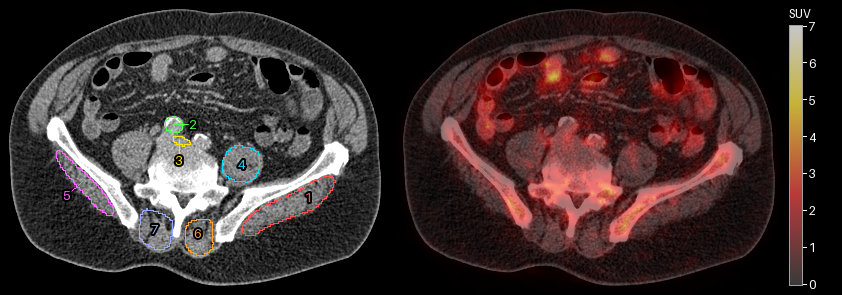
PET/CT with FDG, axial slice; CT on the left, PET fused with CT on the right.
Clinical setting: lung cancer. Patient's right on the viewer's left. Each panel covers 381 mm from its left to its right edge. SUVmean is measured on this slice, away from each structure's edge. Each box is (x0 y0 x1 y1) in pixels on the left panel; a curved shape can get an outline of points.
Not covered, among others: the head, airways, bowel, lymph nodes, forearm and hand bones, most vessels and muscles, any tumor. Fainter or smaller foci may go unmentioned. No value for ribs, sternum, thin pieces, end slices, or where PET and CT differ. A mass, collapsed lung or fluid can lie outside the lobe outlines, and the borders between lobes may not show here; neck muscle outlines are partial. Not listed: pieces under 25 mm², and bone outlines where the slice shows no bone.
Pelvis.
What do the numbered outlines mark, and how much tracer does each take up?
1: left gluteus medius, SUVmean about 0.6
2: right iliac artery, SUVmean about 1.1
3: left iliac vein
4: left psoas, SUVmean about 0.9
5: right gluteus medius, SUVmean about 0.7
6: left deep back muscles, SUVmean about 0.8
7: right deep back muscles, SUVmean about 0.7
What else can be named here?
Left iliac artery: (193 134 212 149)
Right iliac vein: (156 131 172 149)
Right psoas: (111 131 150 175); SUVmean about 0.8
Right iliacus: (93 160 101 167)
Left hip bone: outline 333,141 339,141 348,150 348,160 337,174 323,175 264,201 243,218 234,231 233,240 218,243 215,238 218,222 234,211 247,190 296,181 320,160 327,144; SUVmean about 2.4
Right hip bone: outline 52,116 61,119 77,152 117,181 120,194 136,213 133,227 121,223 103,188 48,137 46,127; SUVmean about 2.0
Vertebra: (134 162 226 237); SUVmean about 2.5